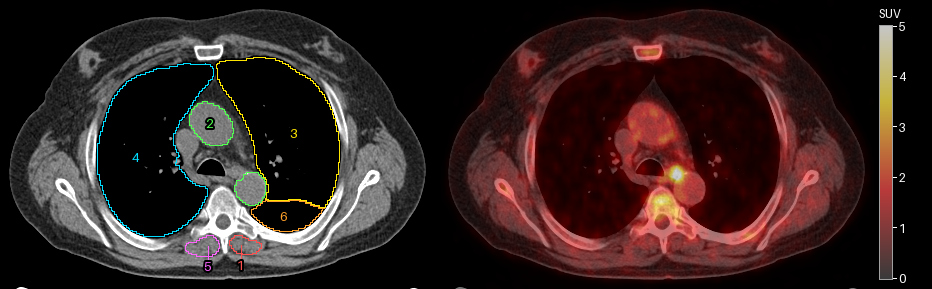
[18F]FDG PET/CT, transverse slice; CT on the left, PET fused with CT on the right.
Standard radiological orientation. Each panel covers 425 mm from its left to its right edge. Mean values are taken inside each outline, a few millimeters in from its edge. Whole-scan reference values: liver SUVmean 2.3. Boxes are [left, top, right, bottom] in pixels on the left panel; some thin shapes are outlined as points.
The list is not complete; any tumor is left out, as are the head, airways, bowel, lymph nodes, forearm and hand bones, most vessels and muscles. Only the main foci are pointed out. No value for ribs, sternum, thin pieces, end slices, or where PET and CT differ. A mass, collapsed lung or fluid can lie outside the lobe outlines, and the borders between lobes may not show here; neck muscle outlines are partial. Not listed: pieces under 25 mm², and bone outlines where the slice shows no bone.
Chest.
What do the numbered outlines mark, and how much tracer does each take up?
1: left deep back muscles, SUVmean about 1.0
2: aorta, SUVmean about 1.7, below the liver
3: left upper lobe, SUVmean about 0.4, well below the liver
4: right upper lobe, SUVmean about 0.5, well below the liver
5: right deep back muscles, SUVmean about 1.1
6: left lower lobe, SUVmean about 0.6, well below the liver
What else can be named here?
Left scapula: outline 371,170 378,172 377,181 362,189 351,212 334,229 326,245 319,249 331,228 353,205 359,185
Right scapula: outline 59,178 64,179 71,186 77,203 100,229 110,246 103,242 77,205 57,188 55,181
Sternum: [194, 44, 223, 59]
Vertebrae (parts of two levels): [191, 186, 256, 239] and [220, 237, 227, 251]; SUVmean about 3.0
Right ribs: [86, 125, 95, 184] and [199, 211, 205, 220] and outline 103,214 108,214 132,234 168,244 153,250 137,247 123,239
Left ribs: outline 325,85 329,86 341,109 347,131 347,147 340,134 and outline 339,189 338,204 324,227 298,244 265,238 240,217 243,208 261,226 274,232 293,234 309,228
Focal uptake in the chest, near the midline, next to the aorta, at [230, 166, 242, 180]: peak over SUV 5, where the scale ends.